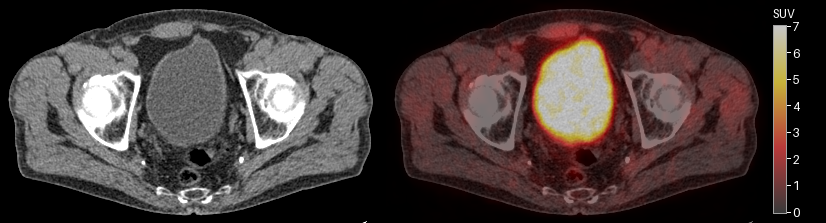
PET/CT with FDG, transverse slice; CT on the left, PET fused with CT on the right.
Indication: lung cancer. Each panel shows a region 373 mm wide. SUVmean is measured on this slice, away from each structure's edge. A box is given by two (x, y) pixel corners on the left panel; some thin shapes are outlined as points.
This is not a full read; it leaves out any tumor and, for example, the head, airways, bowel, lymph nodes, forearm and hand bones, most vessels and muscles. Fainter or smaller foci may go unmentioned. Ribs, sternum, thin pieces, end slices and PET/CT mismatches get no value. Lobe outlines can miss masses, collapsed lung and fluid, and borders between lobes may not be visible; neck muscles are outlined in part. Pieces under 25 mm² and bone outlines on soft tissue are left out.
The slice passes through the pelvis.
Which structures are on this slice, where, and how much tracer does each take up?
The urinary bladder is at (147, 38)-(225, 139), peak over SUV 7, where the scale ends. The left external iliac or femoral artery is at (255, 40)-(271, 56). Right external iliac or femoral artery: (112, 46)-(123, 57). The left external iliac or femoral vein is at (243, 52)-(257, 65). The right external iliac or femoral vein is at (123, 52)-(137, 67). The left gluteus maximus is at outline (347, 138) (354, 143) (351, 164) (334, 170) (298, 174) (255, 196) (235, 196) (247, 180) (264, 169) (307, 149), SUVmean about 0.5. The right gluteus maximus is at outline (36, 140) (80, 152) (102, 165) (125, 172) (160, 200) (141, 199) (83, 177) (36, 168) (29, 157) (30, 145), SUVmean about 0.5. Left gluteus medius (313, 75)-(360, 142): SUVmean about 1.0. Right gluteus medius, (15, 74)-(57, 142), SUVmean about 0.8. The left gluteus minimus is at outline (323, 71) (331, 75) (325, 107) (311, 131) (290, 139) (312, 102) (316, 77), SUVmean about 0.9. Right gluteus minimus outline (58, 77) (65, 83) (66, 100) (72, 113) (88, 136) (66, 128) (50, 102) (50, 91): SUVmean about 0.8. Left iliopsoas, (258, 43)-(312, 71), SUVmean about 0.8. The right iliopsoas is at (69, 44)-(118, 71), SUVmean about 0.8. Left ilium and acetabulum, (236, 69)-(303, 148), SUVmean about 0.4. Right ilium and acetabulum (79, 71)-(140, 150): SUVmean about 0.3. Sacrum, (176, 188)-(212, 202) and (156, 186)-(172, 194) and (223, 186)-(229, 191), SUVmean about 0.7. Left femur: (278, 94)-(287, 105). Right femur: (84, 90)-(110, 113).